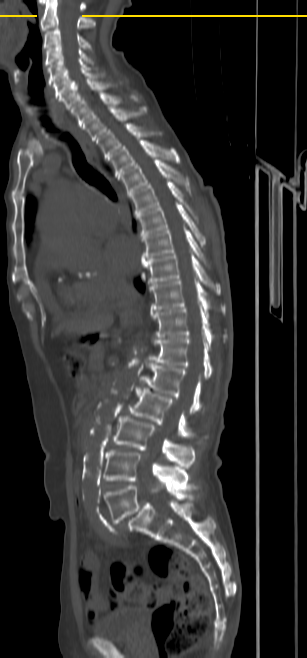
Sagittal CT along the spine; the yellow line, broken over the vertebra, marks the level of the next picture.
The line runs through the body of C2.
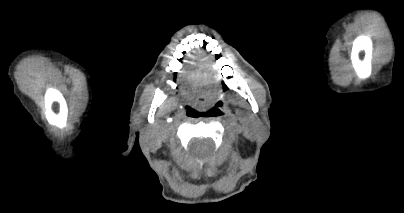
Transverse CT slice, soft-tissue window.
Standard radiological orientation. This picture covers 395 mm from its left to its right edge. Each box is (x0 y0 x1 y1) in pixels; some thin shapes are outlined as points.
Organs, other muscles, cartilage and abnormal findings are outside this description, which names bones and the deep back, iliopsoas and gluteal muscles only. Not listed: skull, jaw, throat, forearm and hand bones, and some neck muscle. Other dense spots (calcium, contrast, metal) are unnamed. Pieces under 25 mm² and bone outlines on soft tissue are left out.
Labeled structures:
C2 vertebra: (178 123 223 144)
Left humerus: (352 34 371 76)
Right humerus: (44 87 66 127)